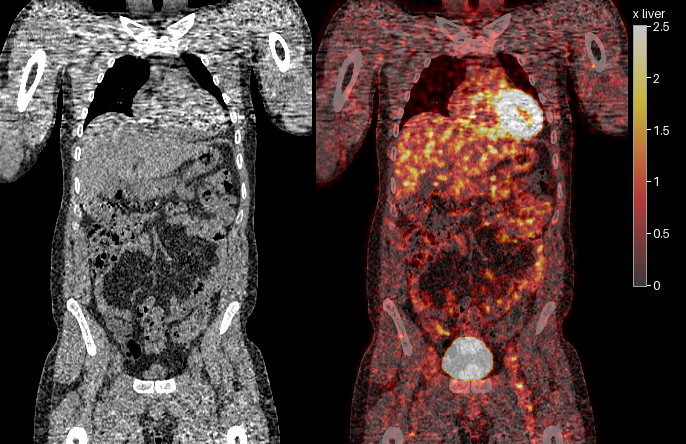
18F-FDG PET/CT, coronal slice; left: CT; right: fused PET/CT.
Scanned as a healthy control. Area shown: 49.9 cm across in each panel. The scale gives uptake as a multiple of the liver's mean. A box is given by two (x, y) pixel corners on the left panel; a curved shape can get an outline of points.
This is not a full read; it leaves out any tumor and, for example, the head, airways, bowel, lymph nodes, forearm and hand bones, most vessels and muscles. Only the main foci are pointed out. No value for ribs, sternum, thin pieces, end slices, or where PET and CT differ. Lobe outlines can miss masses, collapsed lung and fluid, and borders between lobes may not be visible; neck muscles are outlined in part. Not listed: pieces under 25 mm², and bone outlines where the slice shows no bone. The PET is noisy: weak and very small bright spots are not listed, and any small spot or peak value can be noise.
The plane lies in the front part of the trunk.
Outlined structures:
- Urinary bladder: (143, 365)-(165, 379); peak above 2.5 times the liver's mean, the top of the scale
- Gallbladder: (102, 173)-(118, 197); mean uptake 0.2 times the liver's
- Liver: (79, 114)-(206, 203); mean uptake on this slice 1.0 times the whole liver's mean
- Right middle lobe: (84, 86)-(137, 126); mean uptake 0.2 times the liver's
- Left upper lobe: outline (185, 54) (192, 54) (207, 69) (213, 84) (220, 91) (225, 107) (194, 78) (182, 58); mean uptake 0.2 times the liver's
- Right upper lobe: (98, 57)-(148, 87); mean uptake 0.3 times the liver's
- Pancreas: (138, 186)-(144, 198) and (152, 182)-(159, 185)
- Stomach: (182, 147)-(218, 181) and (143, 177)-(179, 197); mean uptake 0.8 times the liver's
- Myocardium: outline (192, 88) (207, 92) (217, 101) (222, 110) (222, 124) (218, 131) (209, 137) (197, 137) (188, 131) (183, 124) (182, 101) (185, 94); above 2.5 times the liver's mean, the top of the scale
- Right atrium: (132, 88)-(152, 119); mean uptake 0.8 times the liver's
- Left ventricle: (190, 95)-(217, 132); above 2.5 times the liver's mean, the top of the scale
- Right ventricle: (146, 75)-(196, 140); mean uptake 1.3 times the liver's
- Aorta: (151, 67)-(157, 75)
- Left external iliac or femoral artery: (192, 346)-(203, 367)
- Right external iliac artery: (110, 346)-(116, 358)
- Left external iliac or femoral vein: (188, 355)-(199, 383); mean uptake 0.8 times the liver's
- Right external iliac or femoral vein: (113, 355)-(121, 374); mean uptake 0.8 times the liver's
- Pulmonary artery: (169, 73)-(178, 74)
- Left gluteus medius: (235, 338)-(242, 351)
- Right gluteus medius: (55, 328)-(70, 370); mean uptake 0.3 times the liver's
- Left gluteus minimus: (228, 318)-(235, 332)
- Right gluteus minimus: (69, 315)-(82, 357); mean uptake 0.3 times the liver's
- Left iliopsoas: (200, 312)-(221, 384); mean uptake 0.3 times the liver's
- Right iliopsoas: (85, 315)-(111, 401) and (82, 382)-(83, 398); mean uptake 0.4 times the liver's
- Left ilium: (219, 302)-(238, 333); mean uptake 0.3 times the liver's
- Left pubic bone: (155, 380)-(174, 393); mean uptake 0.5 times the liver's
- Right ilium: outline (68, 299) (75, 300) (81, 309) (81, 314) (95, 346) (93, 355) (87, 351) (79, 322) (68, 310) (66, 305); mean uptake 0.4 times the liver's
- Right pubic bone: (133, 380)-(153, 392); mean uptake 0.8 times the liver's
- Left clavicle: (168, 15)-(193, 40); mean uptake 0.3 times the liver's
- Right clavicle: (120, 18)-(146, 41); mean uptake 0.3 times the liver's
- Left femur: (227, 425)-(246, 443); mean uptake 0.2 times the liver's
- Right femur: (66, 426)-(86, 443); mean uptake 0.2 times the liver's
- Left humerus: (269, 31)-(288, 72); mean uptake 0.2 times the liver's
- Right humerus: (17, 48)-(44, 112); mean uptake 0.2 times the liver's
- Sternum: (138, 34)-(177, 55)
- Right ribs: (108, 59)-(114, 66) and (97, 73)-(103, 83) and (89, 91)-(93, 100) and (82, 108)-(87, 118) and (77, 125)-(81, 135) and (75, 147)-(79, 160) and (75, 177)-(79, 192) and (74, 205)-(79, 214)
- Left ribs: (200, 57)-(207, 65) and (213, 76)-(217, 84) and (222, 94)-(228, 103) and (230, 111)-(235, 121) and (235, 130)-(239, 143) and (236, 154)-(241, 168) and (242, 183)-(245, 197) and (236, 211)-(242, 222)
On PET there is increased uptake at (126, 337)-(176, 380), in or next to the urinary bladder (peak above 2.5 times the liver's mean, the top of the scale). The bladder's area of uptake on PET is larger than its outline on the CT.